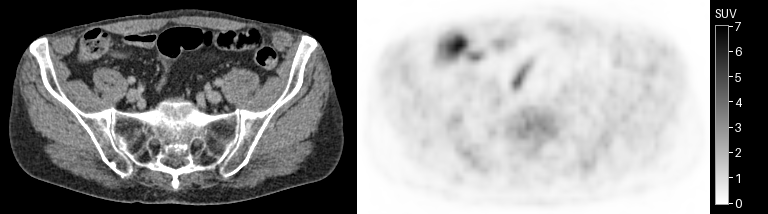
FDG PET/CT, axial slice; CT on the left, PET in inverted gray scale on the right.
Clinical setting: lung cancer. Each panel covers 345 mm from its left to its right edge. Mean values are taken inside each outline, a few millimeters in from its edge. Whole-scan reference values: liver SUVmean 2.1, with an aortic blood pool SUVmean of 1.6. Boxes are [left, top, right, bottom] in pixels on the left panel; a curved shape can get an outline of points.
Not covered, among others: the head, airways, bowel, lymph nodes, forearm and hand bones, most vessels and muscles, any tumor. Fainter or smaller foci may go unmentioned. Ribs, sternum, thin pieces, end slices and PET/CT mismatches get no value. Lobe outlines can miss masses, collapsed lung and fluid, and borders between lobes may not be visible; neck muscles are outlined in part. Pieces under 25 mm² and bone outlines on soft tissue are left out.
The slice passes through the pelvis.
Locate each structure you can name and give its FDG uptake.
[{"structure": "left iliac artery", "location": "[215, 78, 220, 85]"}, {"structure": "right iliac artery", "location": "[127, 77, 134, 83]"}, {"structure": "left iliac vein", "location": "[206, 91, 222, 103]"}, {"structure": "right iliac vein", "location": "[126, 89, 139, 102]"}, {"structure": "left deep back muscles", "location": "[184, 174, 208, 187]", "uptake": "SUVmean 0.7"}, {"structure": "right deep back muscles", "location": "[138, 169, 170, 188]", "uptake": "SUVmean 0.7"}, {"structure": "left gluteus maximus", "location": "[238, 144, 308, 185]", "uptake": "SUVmean 0.7"}, {"structure": "right gluteus maximus", "location": "[44, 143, 113, 185]", "uptake": "SUVmean 0.6"}, {"structure": "left gluteus medius", "location": "outline 317,66 322,66 327,72 328,86 314,125 296,139 265,153 257,153 258,141 269,127 311,91", "uptake": "SUVmean 0.9"}, {"structure": "right gluteus medius", "location": "outline 26,80 44,101 56,107 88,135 91,148 72,147 38,130 30,120 24,99 23,83", "uptake": "SUVmean 0.8"}, {"structure": "left gluteus minimus", "location": "outline 309,63 311,63 311,71 307,88 302,96 298,97 287,108 281,110 281,107 300,88 304,71"}, {"structure": "right gluteus minimus", "location": "outline 32,61 37,64 40,77 49,93 59,101 60,105 50,102 37,90 30,68"}, {"structure": "left iliopsoas", "location": "[220, 47, 294, 108]", "uptake": "SUVmean 0.9"}, {"structure": "right iliopsoas", "location": "[55, 61, 126, 110]", "uptake": "SUVmean 0.9"}, {"structure": "left ilium", "location": "outline 304,36 315,39 316,45 304,65 300,90 270,117 246,164 235,173 224,176 221,169 235,148 241,131 241,111 263,111 284,93", "uptake": "SUVmean 1.3"}, {"structure": "right ilium", "location": "outline 41,37 46,39 55,78 66,98 87,113 109,109 109,133 128,160 131,173 121,176 102,161 86,128 47,90 38,60 29,49 30,43", "uptake": "SUVmean 1.4"}, {"structure": "sacrum", "location": "[112, 102, 240, 187]", "uptake": "SUVmean 1.5"}]
Further areas of uptake in the abdomen or pelvis: [89, 36, 109, 55]; peak SUV 6.4 in this picture.